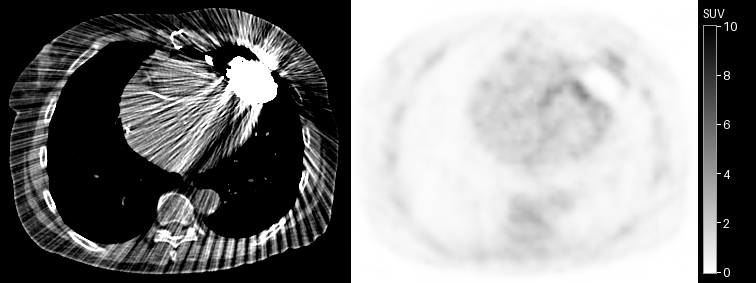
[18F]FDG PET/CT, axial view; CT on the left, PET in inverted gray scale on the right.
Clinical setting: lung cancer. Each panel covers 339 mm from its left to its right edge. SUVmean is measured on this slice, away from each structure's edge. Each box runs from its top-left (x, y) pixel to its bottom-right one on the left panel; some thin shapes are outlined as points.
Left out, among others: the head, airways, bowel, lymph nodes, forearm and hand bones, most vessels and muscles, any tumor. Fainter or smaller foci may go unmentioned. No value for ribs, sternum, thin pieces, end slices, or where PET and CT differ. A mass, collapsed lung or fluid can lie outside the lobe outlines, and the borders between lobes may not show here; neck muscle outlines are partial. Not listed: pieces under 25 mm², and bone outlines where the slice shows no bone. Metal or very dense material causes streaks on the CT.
Thoracic level.
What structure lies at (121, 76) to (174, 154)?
Right atrium, mean SUV 1.6.
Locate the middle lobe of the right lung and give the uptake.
At (50, 42) to (152, 129); mean SUV 0.3.
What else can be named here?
Heart muscle: outline (266, 95) (269, 98) (263, 104) (248, 135) (231, 148) (224, 148) (221, 144) (240, 129) (253, 105) and outline (213, 76) (222, 78) (225, 83) (213, 89) (202, 100) (187, 106) (181, 114) (184, 99); mean SUV 2.6
Right ribs: (67, 53) to (92, 72) and (44, 99) to (55, 123) and (39, 147) to (46, 166) and (44, 190) to (55, 212) and (70, 232) to (105, 251)
Vertebrae (parts of two levels): (158, 193) to (192, 225) and (155, 233) to (195, 246) and (170, 250) to (175, 258); mean SUV 2.2
Right ventricle: (158, 59) to (212, 106); mean SUV 1.6
Lower lobe of the left lung: (193, 102) to (303, 237); mean SUV 0.5
Right paraspinal muscles: (136, 244) to (168, 260); mean SUV 1.6
Left atrium: (156, 130) to (206, 169); mean SUV 1.9
Left paraspinal muscles: (181, 244) to (222, 258); mean SUV 1.6
Upper lobe of the left lung: outline (273, 72) (282, 79) (294, 103) (290, 101) (280, 109) (275, 109) (276, 115) (269, 112) (258, 121) (264, 104) (277, 95) (278, 84) and (206, 45) to (249, 64)
Left ventricle: (181, 69) to (266, 141); mean SUV 1.6
Lower lobe of the right lung: (47, 121) to (182, 243); mean SUV 0.3
Aorta: (195, 189) to (219, 212); mean SUV 1.8
Left ribs: (263, 55) to (276, 69) and (303, 127) to (309, 148) and (300, 170) to (306, 192) and (250, 219) to (285, 245) and (193, 224) to (203, 234)